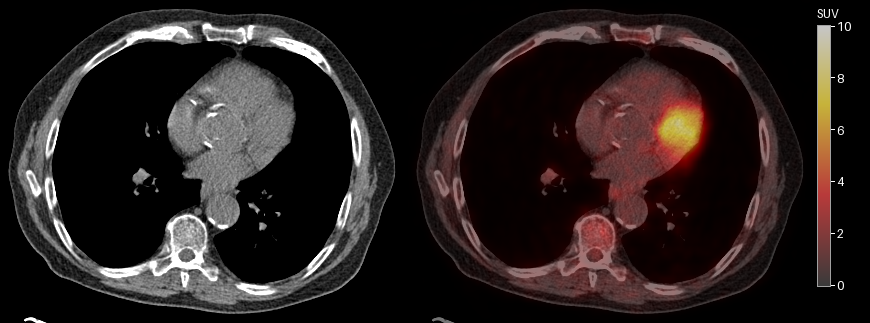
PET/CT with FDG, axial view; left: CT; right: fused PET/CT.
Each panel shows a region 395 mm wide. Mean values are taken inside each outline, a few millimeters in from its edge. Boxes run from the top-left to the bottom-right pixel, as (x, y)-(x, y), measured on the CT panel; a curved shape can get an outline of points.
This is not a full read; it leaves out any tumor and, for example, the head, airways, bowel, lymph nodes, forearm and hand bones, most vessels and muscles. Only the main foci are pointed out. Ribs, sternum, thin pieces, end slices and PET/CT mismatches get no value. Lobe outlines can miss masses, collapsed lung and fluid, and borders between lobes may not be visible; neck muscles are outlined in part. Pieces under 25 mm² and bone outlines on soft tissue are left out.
Thoracic level.
The lower lobe of the left lung is at (215, 126)-(351, 282), mean SUV 0.4. Lower lobe of the right lung (53, 143)-(199, 267): mean SUV 0.3. Middle lobe of the right lung, (56, 43)-(232, 165), mean SUV 0.3. Upper lobe of the left lung, outline (247, 48) (279, 49) (305, 57) (316, 65) (342, 97) (348, 127) (321, 128) (288, 156) (273, 164) (292, 142) (296, 127) (295, 95) (279, 74) (246, 56) (244, 49), mean SUV 0.3. Heart muscle, (246, 95)-(295, 164), mean SUV 5.6. The left atrium is at (190, 148)-(252, 187), mean SUV 1.3. The right atrium is at (166, 92)-(199, 150), mean SUV 1.2. Right ventricle (204, 63)-(277, 116): mean SUV 1.3. Aorta (198, 112)-(237, 142) and (206, 195)-(239, 227): mean SUV 1.3. Left paraspinal muscles (189, 272)-(232, 299): mean SUV 1.0. Right paraspinal muscles (136, 271)-(180, 291): mean SUV 1.1. Right scapula at (27, 171)-(40, 194). Sternum: (203, 24)-(245, 42). Vertebrae (parts of two levels) (153, 215)-(217, 281) and (181, 271)-(188, 285): mean SUV 2.0. Right ribs at outline (127, 37) (130, 37) (131, 44) (110, 54) (89, 70) (84, 68) (99, 52) and (46, 122)-(58, 158) and (46, 179)-(55, 210) and (55, 220)-(78, 258) and (101, 261)-(155, 276). Left ribs: (320, 59)-(329, 73) and (352, 119)-(360, 165) and (337, 194)-(349, 228) and (303, 245)-(332, 278) and (236, 283)-(272, 293).